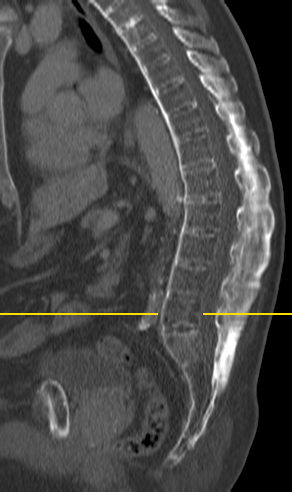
Sagittal CT along the spine; the yellow line, broken over the vertebra, marks the level of the next picture.
Level: L5.
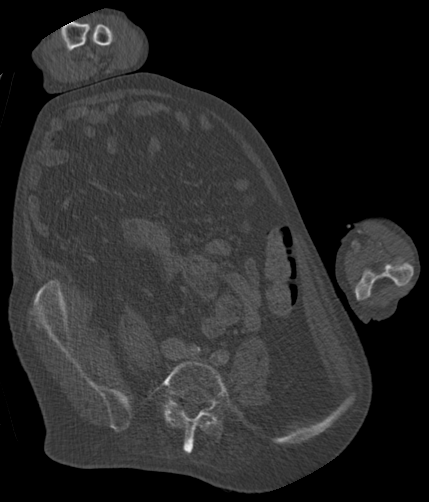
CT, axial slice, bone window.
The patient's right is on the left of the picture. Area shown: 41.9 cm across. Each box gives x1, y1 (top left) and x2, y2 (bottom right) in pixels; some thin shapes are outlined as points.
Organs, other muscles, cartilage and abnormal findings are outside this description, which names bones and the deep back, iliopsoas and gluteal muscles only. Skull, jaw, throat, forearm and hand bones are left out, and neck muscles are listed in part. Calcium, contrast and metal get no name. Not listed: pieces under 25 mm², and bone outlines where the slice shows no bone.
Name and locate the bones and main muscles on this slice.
On this slice:
Part of L4: x1=200 y1=425 x2=213 y2=433 and x1=171 y1=422 x2=179 y2=427
L5 vertebra: x1=149 y1=362 x2=248 y2=442
Left hip bone: outline 352,392 355,392 355,399 347,410 318,434 290,444 272,441 294,429 321,422
Right hip bone: outline 51,280 57,280 64,292 71,344 85,370 95,382 121,389 128,397 130,421 124,430 115,431 109,425 109,412 102,395 82,378 48,334 37,327 32,313 35,294
Left humerus: x1=355 y1=262 x2=413 y2=299
Left deep back muscles: x1=197 y1=434 x2=254 y2=471
Right deep back muscles: x1=123 y1=420 x2=181 y2=458
Right gluteus medius: outline 35,332 50,343 77,378 101,400 107,412 104,424 89,421 69,401 35,348
Left psoas: x1=232 y1=339 x2=268 y2=402
Right iliacus: x1=66 y1=288 x2=121 y2=384
Right psoas: x1=119 y1=311 x2=156 y2=365